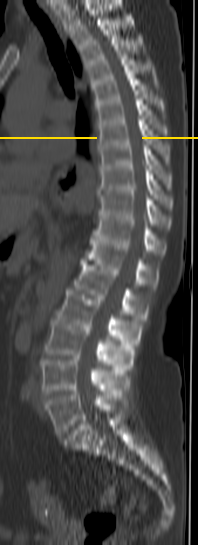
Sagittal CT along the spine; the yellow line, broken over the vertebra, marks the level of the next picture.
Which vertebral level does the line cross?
The line crosses the T7 vertebral body.
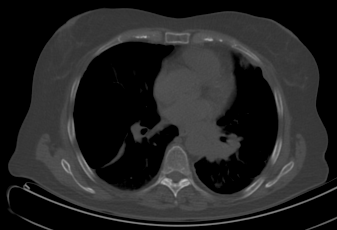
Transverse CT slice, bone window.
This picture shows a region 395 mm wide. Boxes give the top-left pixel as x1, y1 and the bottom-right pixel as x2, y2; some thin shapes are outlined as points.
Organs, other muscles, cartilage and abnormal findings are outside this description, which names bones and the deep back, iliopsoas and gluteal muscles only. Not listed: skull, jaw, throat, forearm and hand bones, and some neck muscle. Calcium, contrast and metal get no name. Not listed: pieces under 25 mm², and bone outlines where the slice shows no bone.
On this slice:
- T7 vertebra: x1=164 y1=146 x2=188 y2=174 and x1=161 y1=180 x2=188 y2=195
- Left 4th rib: x1=234 y1=44 x2=260 y2=62
- Left 5th rib: x1=275 y1=91 x2=282 y2=116
- Left 6th rib: x1=271 y1=140 x2=281 y2=164
- Left 7th rib: x1=240 y1=179 x2=262 y2=198
- Left 8th rib: x1=188 y1=174 x2=210 y2=197
- Right 4th rib: x1=95 y1=37 x2=120 y2=55
- Right 5th rib: x1=70 y1=79 x2=78 y2=100
- Right 6th rib: x1=68 y1=120 x2=74 y2=143
- Right 7th rib: x1=78 y1=156 x2=94 y2=181
- Right 8th rib: x1=137 y1=170 x2=163 y2=194
- Sternum: x1=164 y1=32 x2=190 y2=43
- Left scapula: x1=265 y1=161 x2=293 y2=187
- Right scapula: x1=61 y1=159 x2=94 y2=193
- Left deep back muscles: x1=179 y1=189 x2=205 y2=206
- Right deep back muscles: x1=146 y1=187 x2=171 y2=203